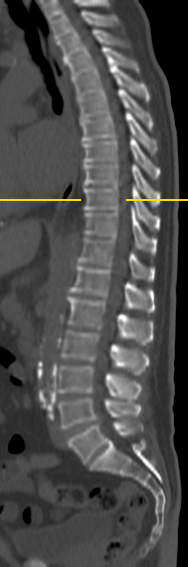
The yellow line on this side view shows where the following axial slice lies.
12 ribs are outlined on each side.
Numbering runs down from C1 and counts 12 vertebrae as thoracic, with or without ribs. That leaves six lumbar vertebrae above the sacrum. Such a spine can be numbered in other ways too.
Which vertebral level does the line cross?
The line runs through the body of T10.
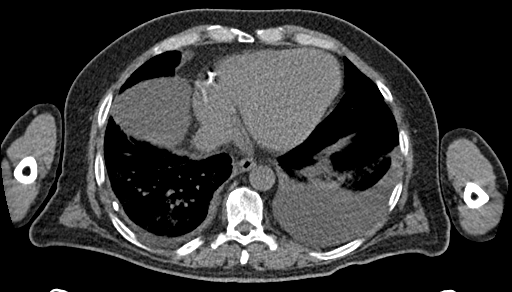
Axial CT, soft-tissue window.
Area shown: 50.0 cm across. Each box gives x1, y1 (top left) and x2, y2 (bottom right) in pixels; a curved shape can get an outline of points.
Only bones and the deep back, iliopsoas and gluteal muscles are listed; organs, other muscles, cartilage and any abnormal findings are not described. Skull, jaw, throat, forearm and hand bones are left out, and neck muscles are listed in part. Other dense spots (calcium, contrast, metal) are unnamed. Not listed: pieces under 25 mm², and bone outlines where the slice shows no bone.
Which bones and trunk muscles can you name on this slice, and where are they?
| Structure | Location |
|---|---|
| part of T9 | x1=241 y1=250 x2=247 y2=263 |
| T10 | x1=212 y1=188 x2=276 y2=249 |
| left rib 7 | x1=378 y1=82 x2=391 y2=101 |
| left rib 8 | x1=400 y1=131 x2=407 y2=155 |
| left rib 9 | x1=389 y1=185 x2=400 y2=210 |
| left rib 10 | outline 355,241 359,241 356,247 337,257 320,258 309,254 327,253 |
| right rib 7 | x1=98 y1=96 x2=111 y2=126 |
| right rib 8 | x1=95 y1=156 x2=103 y2=184 |
| right rib 9 | x1=112 y1=218 x2=148 y2=249 |
| right rib 10 | x1=178 y1=238 x2=202 y2=252 |
| sternum | x1=235 y1=30 x2=253 y2=41 |
| left humerus | x1=464 y1=182 x2=487 y2=207 |
| right humerus | x1=14 y1=156 x2=36 y2=183 |
| left paraspinal muscles | x1=249 y1=244 x2=297 y2=267 |
| right paraspinal muscles | x1=192 y1=244 x2=239 y2=264 |